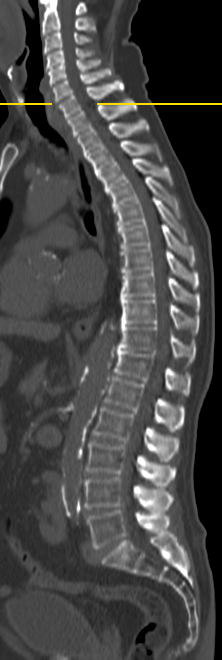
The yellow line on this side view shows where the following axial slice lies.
Level: C7.
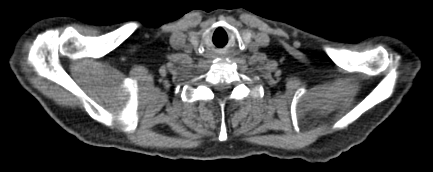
Axial CT, soft-tissue window.
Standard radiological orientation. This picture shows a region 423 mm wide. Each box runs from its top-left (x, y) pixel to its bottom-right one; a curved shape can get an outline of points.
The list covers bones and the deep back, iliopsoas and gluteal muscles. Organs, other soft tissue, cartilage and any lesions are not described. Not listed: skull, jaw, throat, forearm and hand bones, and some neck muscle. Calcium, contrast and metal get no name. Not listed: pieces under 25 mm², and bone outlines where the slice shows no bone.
[{"structure": "C7 vertebra", "location": "(193, 64) to (249, 83) and (230, 89) to (245, 97) and (204, 93) to (212, 97)"}, {"structure": "part of T1", "location": "(181, 86) to (212, 101) and (235, 86) to (262, 97) and (220, 113) to (225, 140)"}, {"structure": "left clavicle", "location": "(327, 47) to (388, 73)"}, {"structure": "right clavicle", "location": "(59, 24) to (135, 58)"}, {"structure": "left scapula", "location": "outline (392, 70) (395, 76) (388, 95) (346, 124) (336, 126) and (293, 98) to (298, 132)"}, {"structure": "right scapula", "location": "outline (48, 31) (59, 34) (57, 58) (61, 67) (111, 115) (110, 123) (93, 117) (72, 92) (43, 75) (30, 59) (35, 41) and (118, 79) to (137, 129)"}, {"structure": "left deep back muscles (part)", "location": "(230, 101) to (262, 132)"}, {"structure": "right deep back muscles (part)", "location": "(183, 102) to (216, 132)"}]